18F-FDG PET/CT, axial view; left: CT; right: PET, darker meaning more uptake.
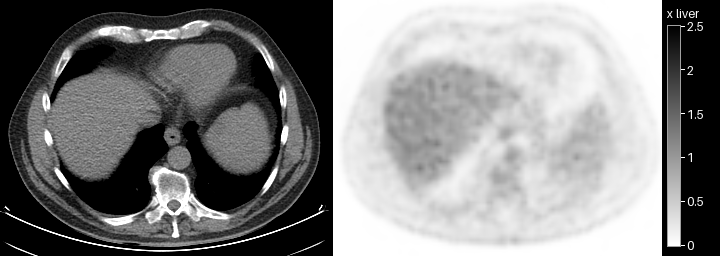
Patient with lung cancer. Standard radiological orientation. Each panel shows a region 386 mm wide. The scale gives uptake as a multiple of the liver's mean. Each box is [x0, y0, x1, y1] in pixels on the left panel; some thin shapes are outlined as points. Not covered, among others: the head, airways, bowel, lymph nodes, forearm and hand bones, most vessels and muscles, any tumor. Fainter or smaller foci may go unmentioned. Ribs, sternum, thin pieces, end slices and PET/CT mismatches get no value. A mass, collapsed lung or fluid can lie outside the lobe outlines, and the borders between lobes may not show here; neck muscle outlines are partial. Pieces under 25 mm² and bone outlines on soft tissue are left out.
Level of the lung bases and upper abdomen.
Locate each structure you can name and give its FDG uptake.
On this slice:
Liver: [50, 71, 154, 177]; mean uptake on this slice 0.9 times the whole liver's mean
Left lower lobe: outline 190,122 197,126 198,139 217,166 235,176 249,176 261,171 277,148 266,179 252,198 222,211 202,202 195,187 198,171 187,148 189,140 184,131 186,124 and [266, 87, 280, 118] and [276, 121, 281, 139]; mean uptake 0.4 times the liver's
Right lower lobe: outline 158,124 163,128 162,139 167,149 148,168 149,194 142,208 121,214 102,212 91,207 76,193 62,168 81,181 110,180 134,147 140,132; mean uptake 0.3 times the liver's
Right middle lobe: outline 100,46 108,49 105,57 94,59 88,71 70,77 56,89 63,69 79,51
Left upper lobe: [253, 54, 275, 90]
Spleen: [204, 104, 268, 170]; mean uptake 0.6 times the liver's
Myocardium: [183, 45, 237, 114]; mean uptake 0.3 times the liver's
Left ventricle: [204, 53, 228, 84]
Right ventricle: [151, 44, 210, 94]; mean uptake 0.4 times the liver's
Aorta: [167, 146, 190, 168]; mean uptake 0.8 times the liver's
Inferior vena cava: [138, 103, 160, 127]; mean uptake 0.8 times the liver's
Left deep back muscles: [179, 218, 219, 233]; mean uptake 0.3 times the liver's
Right deep back muscles: [132, 219, 170, 234]; mean uptake 0.3 times the liver's
Sternum: [145, 30, 175, 40]
Vertebrae (parts of two levels): [146, 168, 199, 222] and [172, 220, 177, 236]; mean uptake 0.7 times the liver's
Right ribs: [55, 56, 67, 76] and [43, 94, 49, 111] and [45, 131, 52, 145] and [55, 169, 69, 189] and [153, 198, 157, 205] and [105, 213, 140, 225]
Left ribs: [260, 47, 273, 71] and [280, 88, 285, 108] and [281, 127, 287, 144] and [262, 169, 276, 194] and outline 191,196 204,208 228,214 230,217 215,218 202,214 190,202